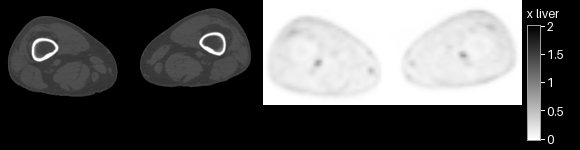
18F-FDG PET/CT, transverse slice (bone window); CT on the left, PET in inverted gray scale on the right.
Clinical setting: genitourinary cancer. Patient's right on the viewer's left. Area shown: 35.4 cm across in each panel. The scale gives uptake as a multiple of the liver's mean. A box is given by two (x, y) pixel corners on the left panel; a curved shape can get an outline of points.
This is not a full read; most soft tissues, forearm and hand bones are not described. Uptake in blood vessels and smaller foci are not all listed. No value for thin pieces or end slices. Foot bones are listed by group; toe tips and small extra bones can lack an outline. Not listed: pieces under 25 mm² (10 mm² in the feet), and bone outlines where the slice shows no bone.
The slice passes through the thighs.
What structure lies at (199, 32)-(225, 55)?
Left femur, about 0.1 x liver.
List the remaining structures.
Right femur: (31, 37)-(58, 61); about 0.1 x liver